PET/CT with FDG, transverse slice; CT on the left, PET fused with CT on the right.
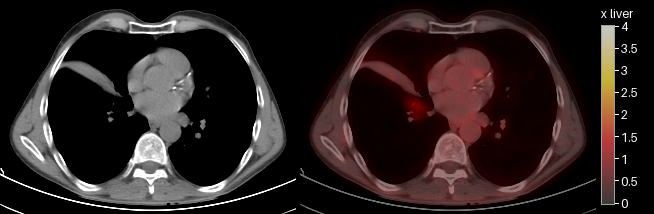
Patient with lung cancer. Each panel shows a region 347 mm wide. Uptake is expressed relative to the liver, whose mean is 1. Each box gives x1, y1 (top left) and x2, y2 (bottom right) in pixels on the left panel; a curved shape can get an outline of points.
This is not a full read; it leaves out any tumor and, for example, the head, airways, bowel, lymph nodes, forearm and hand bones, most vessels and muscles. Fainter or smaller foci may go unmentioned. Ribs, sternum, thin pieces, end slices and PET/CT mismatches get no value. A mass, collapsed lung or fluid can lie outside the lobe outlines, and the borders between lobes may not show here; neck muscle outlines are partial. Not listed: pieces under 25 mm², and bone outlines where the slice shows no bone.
Chest.
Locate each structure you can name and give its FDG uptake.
Outlined structures:
- Lower lobe of the left lung: x1=168 y1=106 x2=256 y2=185; about 0.2 x liver
- Lower lobe of the right lung: x1=48 y1=70 x2=147 y2=182 and x1=120 y1=97 x2=131 y2=106; about 0.1 x liver
- Middle lobe of the right lung: x1=94 y1=50 x2=135 y2=96
- Upper lobe of the left lung: x1=157 y1=29 x2=256 y2=115; about 0.2 x liver
- Upper lobe of the right lung: x1=67 y1=31 x2=153 y2=63; about 0.2 x liver
- Left atrium: x1=136 y1=91 x2=179 y2=118; about 0.7 x liver
- Right atrium: x1=126 y1=60 x2=143 y2=88; about 0.7 x liver
- Aorta: x1=144 y1=67 x2=169 y2=89 and x1=159 y1=120 x2=180 y2=142; about 0.8 x liver
- Right ventricular outflow tract where it becomes the main pulmonary artery: x1=159 y1=48 x2=187 y2=78; about 0.6 x liver
- Left paraspinal muscles: x1=156 y1=180 x2=185 y2=197; about 0.3 x liver
- Right paraspinal muscles: x1=113 y1=179 x2=146 y2=197; about 0.3 x liver
- Right scapula: x1=21 y1=137 x2=43 y2=160
- Sternum: x1=130 y1=21 x2=170 y2=34
- Vertebrae (parts of two levels): x1=134 y1=134 x2=165 y2=164 and x1=133 y1=171 x2=166 y2=183 and x1=149 y1=186 x2=152 y2=192; about 0.6 x liver
- Right ribs: x1=50 y1=49 x2=66 y2=77 and x1=40 y1=98 x2=47 y2=115 and x1=44 y1=125 x2=52 y2=145 and x1=54 y1=153 x2=66 y2=173 and x1=126 y1=160 x2=134 y2=173 and x1=78 y1=181 x2=98 y2=190
- Left ribs: x1=231 y1=39 x2=249 y2=62 and x1=257 y1=88 x2=263 y2=106 and x1=252 y1=121 x2=260 y2=139 and x1=238 y1=150 x2=251 y2=171 and x1=199 y1=182 x2=224 y2=191